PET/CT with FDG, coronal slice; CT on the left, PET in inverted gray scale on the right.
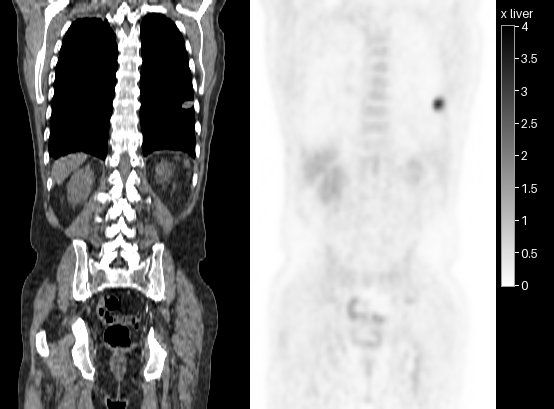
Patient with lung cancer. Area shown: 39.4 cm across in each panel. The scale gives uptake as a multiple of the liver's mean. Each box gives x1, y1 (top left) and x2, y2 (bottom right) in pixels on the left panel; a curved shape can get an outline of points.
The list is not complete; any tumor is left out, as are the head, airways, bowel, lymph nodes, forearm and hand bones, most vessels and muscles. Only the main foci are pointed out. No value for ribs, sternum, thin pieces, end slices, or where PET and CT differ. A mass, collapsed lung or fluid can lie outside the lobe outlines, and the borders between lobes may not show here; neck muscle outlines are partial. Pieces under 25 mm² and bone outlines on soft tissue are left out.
The plane lies in the back part of the trunk.
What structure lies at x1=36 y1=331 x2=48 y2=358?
Right femur.
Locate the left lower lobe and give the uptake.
At x1=140 y1=44 x2=194 y2=158; mean uptake 0.2 times the liver's.
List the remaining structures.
Sacrum: x1=87 y1=259 x2=150 y2=296; mean uptake 0.5 times the liver's
Left ribs: x1=144 y1=3 x2=165 y2=11 and x1=176 y1=22 x2=184 y2=33 and x1=135 y1=25 x2=139 y2=33 and x1=186 y1=41 x2=190 y2=52 and x1=190 y1=59 x2=194 y2=71 and x1=193 y1=78 x2=196 y2=90 and x1=195 y1=100 x2=198 y2=111 and x1=195 y1=122 x2=200 y2=133 and x1=140 y1=137 x2=141 y2=143 and x1=196 y1=144 x2=199 y2=155 and x1=138 y1=159 x2=142 y2=164 and x1=193 y1=175 x2=196 y2=183
Right ribs: x1=107 y1=16 x2=116 y2=24 and x1=61 y1=22 x2=69 y2=33 and x1=116 y1=28 x2=118 y2=33 and x1=55 y1=41 x2=60 y2=52 and x1=51 y1=59 x2=56 y2=68 and x1=49 y1=72 x2=54 y2=83 and x1=48 y1=87 x2=52 y2=99 and x1=46 y1=106 x2=50 y2=118 and x1=44 y1=128 x2=48 y2=139 and x1=44 y1=153 x2=47 y2=164 and x1=106 y1=156 x2=110 y2=164 and x1=48 y1=178 x2=50 y2=189
Left gluteus medius: x1=163 y1=250 x2=175 y2=299; mean uptake 0.3 times the liver's
Right scapula: outline 48,0 68,0 68,2 60,11 56,12 56,15 47,25 44,61 40,78 40,90 43,99 42,102 38,102 35,86 35,66 44,40 45,6; mean uptake 0.3 times the liver's
Right upper lobe: x1=56 y1=16 x2=116 y2=71; mean uptake 0.2 times the liver's
Left scapula: outline 203,0 212,0 212,2 209,3 200,19 202,31 201,61 204,75 203,93 200,93 203,80 203,72 199,61 201,31 199,30 198,22 195,21 193,16 182,15 181,11 177,11 176,6 181,3 181,8 186,9 187,12 197,12; mean uptake 0.3 times the liver's
Left upper lobe: x1=140 y1=12 x2=185 y2=49; mean uptake 0.2 times the liver's
Right deep back muscles: x1=105 y1=0 x2=120 y2=11 and x1=94 y1=237 x2=99 y2=243
Left gluteus maximus: x1=176 y1=272 x2=202 y2=405; mean uptake 0.3 times the liver's
Left deep back muscles: x1=133 y1=209 x2=156 y2=246 and x1=127 y1=0 x2=144 y2=11
Right lower lobe: x1=49 y1=50 x2=116 y2=158; mean uptake 0.2 times the liver's
Right gluteus medius: x1=56 y1=244 x2=74 y2=302; mean uptake 0.3 times the liver's
Liver: x1=52 y1=153 x2=86 y2=183; mean uptake on this slice 1.0 times the whole liver's mean
Left ischium: x1=143 y1=328 x2=165 y2=380; mean uptake 0.3 times the liver's
Right kidney: x1=67 y1=165 x2=94 y2=205; mean uptake 1.0 times the liver's
Right ilium: x1=72 y1=240 x2=88 y2=299; mean uptake 0.6 times the liver's
Left kidney: x1=155 y1=162 x2=171 y2=183
Left ilium: x1=149 y1=244 x2=164 y2=299; mean uptake 0.5 times the liver's
Spleen: x1=184 y1=159 x2=189 y2=168
Right gluteus maximus: x1=32 y1=284 x2=52 y2=330; mean uptake 0.3 times the liver's
Right hip bone: x1=72 y1=318 x2=93 y2=380; mean uptake 0.5 times the liver's
Vertebrae (parts of 16 levels): x1=117 y1=3 x2=129 y2=15 and x1=127 y1=6 x2=144 y2=21 and x1=114 y1=16 x2=123 y2=24 and x1=119 y1=28 x2=138 y2=46 and x1=119 y1=47 x2=140 y2=61 and x1=118 y1=59 x2=138 y2=74 and x1=117 y1=75 x2=137 y2=90 and x1=114 y1=91 x2=137 y2=105 and x1=113 y1=106 x2=137 y2=121 and x1=112 y1=119 x2=139 y2=136 and x1=111 y1=134 x2=137 y2=152 and x1=111 y1=153 x2=118 y2=164 and x1=130 y1=153 x2=137 y2=164 and x1=108 y1=172 x2=121 y2=196 and x1=126 y1=172 x2=139 y2=199 and outline 112,187 114,187 116,203 121,197 122,200 126,200 128,203 133,196 133,187 137,190 140,199 132,199 129,203 129,208 131,209 130,218 126,218 123,208 113,218 114,203 112,199 107,199 106,202 97,202 99,194 108,194 and x1=147 y1=197 x2=150 y2=202 and x1=105 y1=209 x2=111 y2=221 and x1=131 y1=209 x2=135 y2=221 and x1=94 y1=215 x2=101 y2=221 and x1=110 y1=219 x2=131 y2=236 and x1=105 y1=228 x2=109 y2=236 and x1=132 y1=228 x2=135 y2=236 and outline 119,234 121,234 125,244 130,244 130,246 133,247 131,255 129,255 127,250 124,249 120,243 118,246 115,246 111,252 107,252 106,244 112,244 113,240 115,240 and x1=99 y1=244 x2=115 y2=261 and x1=134 y1=244 x2=137 y2=255 and x1=121 y1=250 x2=133 y2=261; mean uptake 0.7 times the liver's
There is a focus of increased uptake in the left lung field, in or next to the left lower lobe (peak uptake 3.2 times the liver's mean), at x1=183 y1=97 x2=194 y2=108.